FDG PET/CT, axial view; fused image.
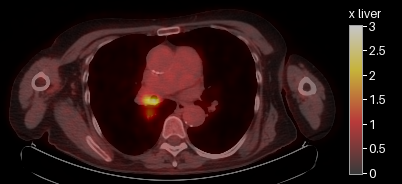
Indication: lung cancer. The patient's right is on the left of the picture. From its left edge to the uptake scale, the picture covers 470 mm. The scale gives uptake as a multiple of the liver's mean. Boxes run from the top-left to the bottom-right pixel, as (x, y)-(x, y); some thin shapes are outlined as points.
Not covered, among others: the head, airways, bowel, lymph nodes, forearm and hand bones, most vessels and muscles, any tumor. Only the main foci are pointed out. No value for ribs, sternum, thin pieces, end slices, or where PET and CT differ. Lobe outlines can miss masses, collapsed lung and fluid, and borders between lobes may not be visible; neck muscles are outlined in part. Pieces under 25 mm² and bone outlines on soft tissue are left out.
Chest.
| Structure | Location | Uptake |
|---|---|---|
| left lower lobe | (188, 87)-(255, 153) and (201, 105)-(207, 110) | mean uptake 0.1 times the liver's |
| right lower lobe | (102, 100)-(175, 154) | mean uptake 0.2 times the liver's |
| left upper lobe | (168, 28)-(256, 100) | mean uptake 0.1 times the liver's |
| right upper lobe | (88, 34)-(164, 130) | mean uptake 0.2 times the liver's |
| aorta | (146, 45)-(172, 71) and (182, 105)-(204, 127) | mean uptake 0.7 times the liver's |
| pulmonary artery | (144, 47)-(200, 93) | mean uptake 0.7 times the liver's |
| left deep back muscles | (179, 151)-(200, 164) | mean uptake 0.4 times the liver's |
| right deep back muscles | (148, 151)-(170, 163) | mean uptake 0.4 times the liver's |
| left humerus | (298, 76)-(315, 94) | mean uptake 0.2 times the liver's |
| right humerus | (32, 72)-(49, 89) | mean uptake 0.4 times the liver's |
| right scapula | outline (86, 136) (89, 136) (110, 159) (107, 160) (100, 155) (87, 142) | - |
| sternum | (157, 27)-(179, 35) | - |
| vertebrae (parts of two levels) | (162, 116)-(185, 138) and (160, 143)-(186, 155) and (173, 161)-(176, 165) | mean uptake 0.7 times the liver's |
| right ribs | (98, 41)-(110, 48) and (86, 56)-(92, 64) and (83, 72)-(87, 82) and (85, 91)-(89, 103) and (93, 117)-(101, 136) | - |
| left ribs | (239, 37)-(247, 43) and (252, 54)-(257, 62) and (256, 71)-(260, 83) and (254, 96)-(258, 112) and outline (243, 136) (244, 139) (241, 144) (231, 154) (222, 157) (211, 158) (202, 156) (191, 147) (192, 145) (209, 154) (220, 154) (232, 148) | - |
Focal uptake in the chest, right of the midline, next to the pulmonary artery and the right lower lobe, at (142, 96)-(159, 107): peak uptake 2.6 times the liver's mean. A focus of increased uptake lies in the chest, right of the midline, next to the right lower lobe, at (147, 109)-(152, 115); peak uptake 1.5 times the liver's mean.